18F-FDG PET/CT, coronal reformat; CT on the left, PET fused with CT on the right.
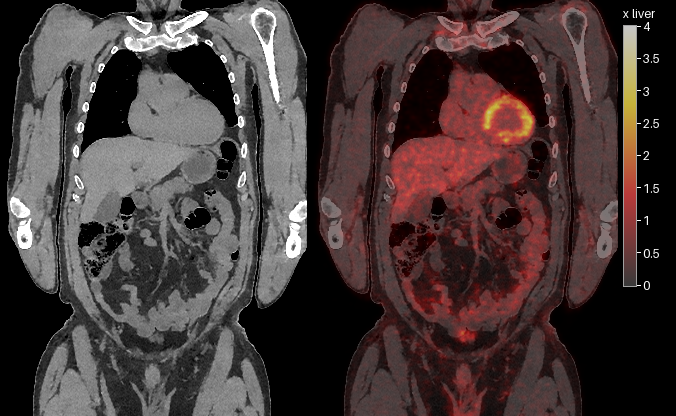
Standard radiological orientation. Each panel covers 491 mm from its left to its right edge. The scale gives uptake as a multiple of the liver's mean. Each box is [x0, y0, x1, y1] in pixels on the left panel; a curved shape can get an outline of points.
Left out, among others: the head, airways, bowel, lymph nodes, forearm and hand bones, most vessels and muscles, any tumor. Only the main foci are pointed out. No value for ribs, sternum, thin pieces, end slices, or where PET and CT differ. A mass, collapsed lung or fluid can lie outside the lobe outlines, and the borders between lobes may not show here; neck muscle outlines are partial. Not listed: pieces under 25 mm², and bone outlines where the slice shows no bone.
The plane lies in the front part of the trunk.
[{"structure": "urinary bladder", "location": "[146, 332, 163, 341]", "uptake": "peak uptake 1.7 times the liver's mean"}, {"structure": "gallbladder", "location": "[94, 190, 119, 221]", "uptake": "mean uptake 0.6 times the liver's"}, {"structure": "liver", "location": "[80, 135, 193, 221]", "uptake": "here 1.0 times the whole liver's mean"}, {"structure": "right middle lobe", "location": "[81, 96, 133, 148]", "uptake": "mean uptake 0.2 times the liver's"}, {"structure": "left upper lobe", "location": "[168, 42, 237, 124]", "uptake": "mean uptake 0.1 times the liver's"}, {"structure": "right upper lobe", "location": "[90, 49, 139, 101]", "uptake": "mean uptake 0.1 times the liver's"}, {"structure": "pancreas", "location": "[148, 176, 193, 210]", "uptake": "mean uptake 0.7 times the liver's"}, {"structure": "stomach", "location": "[181, 147, 216, 183]", "uptake": "mean uptake 0.6 times the liver's"}, {"structure": "myocardium", "location": "[171, 97, 224, 144]", "uptake": "mean uptake 2.1 times the liver's"}, {"structure": "right atrium", "location": "[127, 94, 154, 136]", "uptake": "mean uptake 0.8 times the liver's"}, {"structure": "left ventricle", "location": "[183, 104, 217, 138]", "uptake": "mean uptake 1.2 times the liver's"}, {"structure": "right ventricle", "location": "[150, 112, 183, 141]", "uptake": "mean uptake 0.9 times the liver's"}, {"structure": "aorta", "location": "[138, 69, 167, 110]", "uptake": "mean uptake 0.7 times the liver's"}, {"structure": "portal and splenic vein", "location": "[132, 162, 139, 168]"}, {"structure": "pulmonary artery", "location": "[162, 74, 187, 101]", "uptake": "mean uptake 0.8 times the liver's"}, {"structure": "left clavicle", "location": "[165, 9, 208, 36]", "uptake": "mean uptake 0.5 times the liver's"}, {"structure": "right clavicle", "location": "[125, 14, 151, 34]", "uptake": "mean uptake 0.5 times the liver's"}, {"structure": "left humerus", "location": "outline 262,5 272,10 275,15 272,46 274,47 277,78 284,96 283,115 280,113 273,98 261,40 250,23 251,12 257,6 and [289, 199, 306, 221]", "uptake": "mean uptake 0.1 times the liver's"}, {"structure": "right humerus", "location": "[10, 195, 29, 218]", "uptake": "mean uptake 0.1 times the liver's"}, {"structure": "sternum", "location": "[141, 32, 177, 50]"}, {"structure": "right ribs", "location": "[124, 36, 131, 49] and [111, 47, 116, 53] and [99, 64, 103, 71] and [90, 82, 95, 91] and [82, 102, 88, 111] and [77, 124, 83, 131] and [73, 146, 78, 156] and [74, 176, 83, 188] and [72, 194, 77, 200]"}, {"structure": "left ribs", "location": "[185, 35, 196, 45] and [205, 40, 211, 45] and [220, 55, 225, 61] and [228, 72, 233, 80] and [233, 94, 238, 103] and [237, 116, 243, 126] and [242, 142, 246, 156] and [237, 172, 244, 186]"}]